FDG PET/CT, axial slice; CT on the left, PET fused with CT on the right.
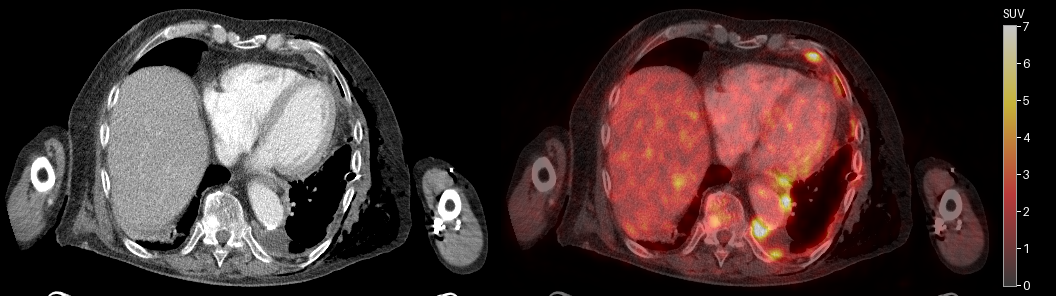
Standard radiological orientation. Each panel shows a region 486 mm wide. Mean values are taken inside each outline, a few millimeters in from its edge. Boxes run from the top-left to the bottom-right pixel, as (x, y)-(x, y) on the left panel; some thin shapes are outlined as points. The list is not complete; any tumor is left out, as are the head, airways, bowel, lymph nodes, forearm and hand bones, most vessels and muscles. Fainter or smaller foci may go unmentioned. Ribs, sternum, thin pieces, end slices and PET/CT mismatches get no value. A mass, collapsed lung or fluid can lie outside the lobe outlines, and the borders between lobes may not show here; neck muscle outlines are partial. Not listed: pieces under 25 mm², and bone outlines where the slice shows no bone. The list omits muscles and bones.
Level of the lung bases and upper abdomen.
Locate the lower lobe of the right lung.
Outline (209, 167) (225, 168) (230, 176) (200, 191) (196, 216) (185, 238) (171, 249) (141, 246) (140, 241) (163, 242) (171, 238) (178, 222) (188, 212) (192, 199) (197, 196).
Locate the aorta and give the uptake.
At (249, 184)-(283, 233); mean SUV 2.0, similar to the liver.
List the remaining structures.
Liver: (107, 67)-(207, 236); mean SUV 2.2
Lower lobe of the left lung: (285, 148)-(350, 252); mean SUV 0.7, well below the liver
Left ventricle: (261, 88)-(328, 164); mean SUV 2.2, similar to the liver
Middle lobe of the right lung: (132, 39)-(205, 72); mean SUV 0.4, well below the liver
Heart muscle: outline (306, 79) (330, 85) (336, 96) (336, 124) (325, 156) (313, 169) (294, 175) (283, 172) (280, 165) (303, 159) (317, 146) (328, 119) (326, 93) (319, 87) (301, 90) (263, 134) (260, 144) (254, 130) (264, 111) (281, 93); mean SUV 2.5, similar to the liver
Left atrium: (251, 147)-(277, 169)
Right atrium: (203, 87)-(251, 161); mean SUV 1.9, similar to the liver
Right ventricle: (221, 63)-(305, 130); mean SUV 1.8, below the liver
IVC: (217, 154)-(237, 166)
Focal uptake in the lower chest or upper abdomen, left of the midline, next to the aorta and a left rib, at (250, 218)-(268, 239): peak above the display maximum of SUV 7. Focal uptake in the chest, left of the midline, next to the lower lobe of the left lung and the aorta, at (276, 180)-(292, 215): peak above the display maximum of SUV 7. Focal uptake in the lower chest or upper abdomen, left of the midline, at (305, 52)-(318, 60): peak above the display maximum of SUV 7. A focus of increased uptake lies in the lower chest or upper abdomen, left of the midline, next to a left rib, at (269, 251)-(279, 258); SUV up to 5.5 here.
There is also increased uptake at (174, 179)-(180, 186) (SUV up to 4.7 here).